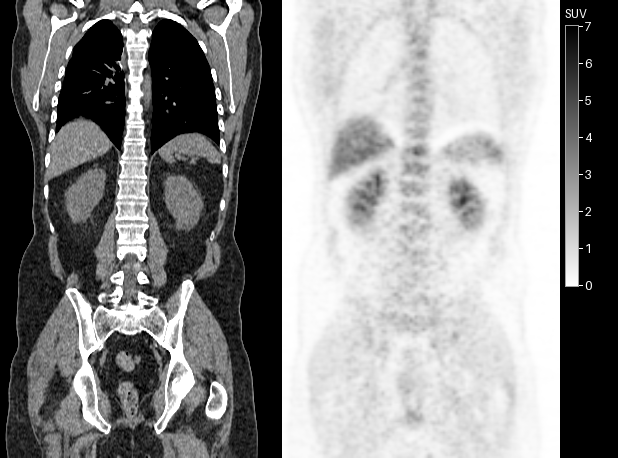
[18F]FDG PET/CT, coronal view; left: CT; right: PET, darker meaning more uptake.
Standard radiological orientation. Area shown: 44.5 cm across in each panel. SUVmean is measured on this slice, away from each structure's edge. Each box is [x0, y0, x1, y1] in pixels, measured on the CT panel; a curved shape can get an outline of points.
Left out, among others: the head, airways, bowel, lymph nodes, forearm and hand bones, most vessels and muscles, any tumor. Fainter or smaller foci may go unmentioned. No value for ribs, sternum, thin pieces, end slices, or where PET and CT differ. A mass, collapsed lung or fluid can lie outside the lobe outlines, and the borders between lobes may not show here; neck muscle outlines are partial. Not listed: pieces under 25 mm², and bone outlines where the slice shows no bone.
The plane lies in the back part of the trunk.
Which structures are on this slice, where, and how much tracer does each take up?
Left kidney [164, 175, 202, 226]: mean SUV 3.1. Right kidney, [65, 169, 105, 220], mean SUV 3.2. Liver, [48, 120, 110, 177], mean SUV 3.0. The lower lobe of the left lung is at [149, 49, 218, 153], mean SUV 0.5. The lower lobe of the right lung is at [56, 49, 124, 147], mean SUV 0.5. Upper lobe of the left lung [150, 19, 208, 70]: mean SUV 0.4. The upper lobe of the right lung is at [78, 19, 121, 59], mean SUV 0.5. Pancreas: [191, 160, 194, 164]. Spleen [158, 133, 220, 162]: mean SUV 1.9. Aorta: [141, 73, 151, 110]. Left paraspinal muscles, [141, 0, 158, 10], mean SUV 1.7. Right paraspinal muscles, [113, 0, 131, 10], mean SUV 1.6. The right gluteus maximus is at [29, 355, 47, 419] and [48, 432, 59, 457], mean SUV 0.8. Left gluteus medius, [186, 293, 228, 382], mean SUV 0.8. The right gluteus medius is at [35, 295, 75, 371], mean SUV 0.7. The left gluteus minimus is at [189, 357, 202, 374]. Left psoas muscle, [147, 212, 165, 282], mean SUV 0.8. Left iliacus muscle: [168, 297, 175, 311]. Right psoas muscle [97, 210, 114, 275]: mean SUV 0.8. The left iliac bone, acetabulum and ischium are at outline 185,280 190,280 193,288 183,315 180,337 182,354 190,368 193,382 163,429 156,433 153,424 161,416 165,408 165,383 170,365 170,351 162,343 169,321 174,318 179,309 182,283, mean SUV 0.9. The right pelvic bone is at outline 68,287 74,287 83,301 89,306 89,320 91,321 97,346 89,353 86,359 94,379 96,408 103,421 110,424 108,433 104,433 94,423 90,423 84,418 82,402 74,388 74,377 81,367 82,359 79,352 78,319 65,292, mean SUV 1.1. The sacrum is at [92, 306, 166, 344], mean SUV 1.4. Left clavicle: [197, 0, 214, 8]. The right clavicle is at [69, 0, 82, 7]. Left femur [205, 381, 226, 419]: mean SUV 0.4. Left scapula outline 226,0 240,0 239,10 232,13 224,32 228,49 233,112 230,110 230,79 224,39 210,25 220,24 225,20 229,12: mean SUV 0.7. Right scapula outline 74,11 75,11 75,18 74,20 71,20 70,22 68,23 65,23 64,25 60,25 59,27 58,27 57,29 55,30 54,33 52,34 52,37 49,41 48,52 45,58 45,63 44,64 44,70 42,73 42,76 41,77 41,80 42,82 39,84 39,89 37,90 37,106 36,107 36,110 35,110 33,106 33,101 34,100 34,94 35,94 37,91 37,88 38,87 38,84 37,83 39,79 41,78 41,75 42,74 42,69 43,68 43,62 45,59 45,56 46,55 46,53 48,50 48,41 50,37 50,34 51,33 51,17 52,17 53,15 55,15 55,16 57,17 59,21 64,21 65,19 68,19 69,17 71,17: mean SUV 0.7. The vertebrae (parts of 17 levels) are at [129, 2, 141, 12] and [139, 9, 159, 22] and [112, 11, 131, 22] and [125, 30, 147, 48] and [127, 49, 145, 63] and [128, 64, 144, 78] and [129, 79, 140, 89] and [128, 90, 140, 108] and [127, 107, 143, 123] and [125, 126, 144, 140] and [122, 143, 146, 159] and [120, 161, 145, 177] and [117, 180, 146, 198] and [115, 201, 147, 220] and [116, 223, 147, 243] and [117, 246, 145, 260] and [111, 270, 122, 282] and [137, 272, 147, 282] and [98, 287, 121, 301] and [137, 293, 157, 305] and [121, 302, 136, 309], mean SUV 2.0. The right ribs are at [103, 13, 114, 18] and [82, 19, 98, 31] and [121, 28, 125, 35] and [65, 47, 71, 59] and [59, 68, 63, 78] and [55, 83, 59, 91] and [52, 96, 56, 106] and [51, 111, 55, 123] and [48, 130, 53, 142] and [45, 154, 48, 166] and [43, 186, 47, 198] and [49, 223, 53, 232]. Left ribs at outline 163,9 167,13 171,13 172,15 180,17 184,21 185,25 183,23 176,22 171,18 158,16 159,11 162,11 and [147, 28, 150, 37] and [199, 41, 206, 52] and [211, 69, 216, 82] and [216, 88, 220, 98] and [218, 105, 222, 113] and [219, 120, 223, 130] and [221, 139, 224, 153] and [223, 165, 226, 175] and [221, 199, 223, 209] and [210, 231, 213, 239].
Increased uptake in or close to the left kidney lies at [177, 195, 184, 204]; SUV up to 5.6 here. Increased uptake in or close to the right kidney lies at [79, 206, 80, 209] and [94, 176, 96, 185]; highest among them: SUV up to 5.1 here.